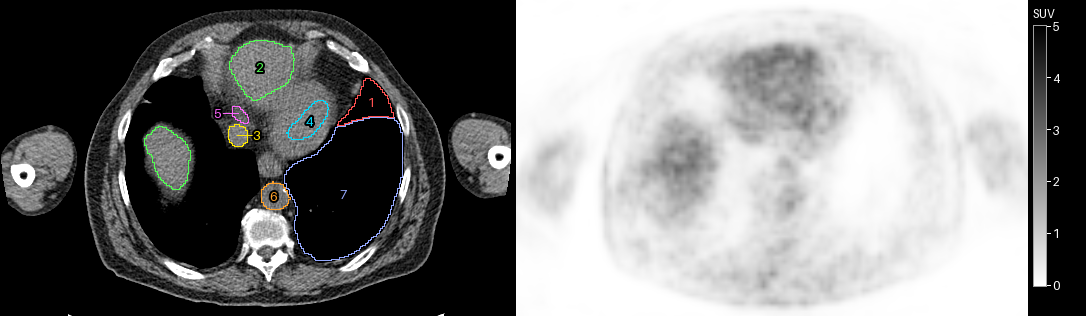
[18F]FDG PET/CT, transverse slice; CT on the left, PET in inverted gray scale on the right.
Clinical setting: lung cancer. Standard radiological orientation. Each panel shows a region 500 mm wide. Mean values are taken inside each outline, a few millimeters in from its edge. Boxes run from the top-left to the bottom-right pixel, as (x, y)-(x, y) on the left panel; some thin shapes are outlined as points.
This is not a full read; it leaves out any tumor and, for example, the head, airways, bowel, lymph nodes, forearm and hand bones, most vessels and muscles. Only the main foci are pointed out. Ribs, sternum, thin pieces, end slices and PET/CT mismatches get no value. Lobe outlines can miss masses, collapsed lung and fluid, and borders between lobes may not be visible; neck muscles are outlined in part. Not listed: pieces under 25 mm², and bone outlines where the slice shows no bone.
Lower chest and upper abdomen.
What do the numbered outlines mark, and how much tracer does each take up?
1: upper lobe of the left lung, mean SUV 0.1
2: liver, mean SUV 2.3
3: IVC, mean SUV 1.5
4: left ventricle
5: right atrium
6: aorta, mean SUV 1.4
7: lower lobe of the left lung, mean SUV 0.2
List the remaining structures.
Lower lobe of the right lung: (126, 104)-(259, 266); mean SUV 0.6
Middle lobe of the right lung: (144, 77)-(208, 113); mean SUV 0.3
Heart muscle: (271, 89)-(339, 157); mean SUV 1.3
Right ventricle: (260, 83)-(323, 114); mean SUV 2.2
Left paraspinal muscles: (275, 267)-(323, 290); mean SUV 0.9
Right paraspinal muscles: (215, 269)-(262, 290); mean SUV 1.2
Left humerus: (488, 145)-(510, 168); mean SUV 0.7
Right humerus: (11, 164)-(34, 187); mean SUV 1.0
Vertebrae (parts of two levels): (243, 210)-(256, 223) and (242, 227)-(278, 227) and (242, 230)-(290, 243) and (249, 242)-(285, 248) and (247, 252)-(287, 279)
Right ribs: (154, 60)-(173, 79) and (118, 112)-(130, 140) and (120, 172)-(128, 205) and (242, 243)-(248, 256) and (166, 263)-(203, 279)
Left ribs: (351, 53)-(368, 71) and (397, 107)-(408, 136) and (398, 169)-(408, 202) and (286, 241)-(292, 252) and (340, 247)-(373, 271)